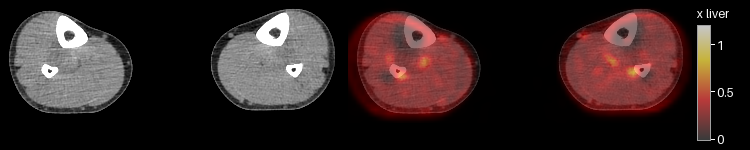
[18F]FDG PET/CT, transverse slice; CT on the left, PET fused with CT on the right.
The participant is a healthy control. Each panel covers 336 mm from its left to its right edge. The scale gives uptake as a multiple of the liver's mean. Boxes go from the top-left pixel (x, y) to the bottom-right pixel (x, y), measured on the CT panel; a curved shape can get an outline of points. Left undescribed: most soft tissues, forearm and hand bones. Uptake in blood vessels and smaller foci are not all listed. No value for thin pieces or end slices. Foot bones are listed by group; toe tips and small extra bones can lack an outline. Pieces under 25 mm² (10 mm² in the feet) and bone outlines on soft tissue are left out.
Lower legs.
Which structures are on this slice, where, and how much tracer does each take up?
[{"structure": "left fibula", "location": "(286, 63) to (302, 76)"}, {"structure": "right fibula", "location": "(41, 64) to (57, 77)"}, {"structure": "left tibia", "location": "(256, 13) to (289, 46)", "uptake": "about 0.1 x liver"}, {"structure": "right tibia", "location": "(56, 15) to (87, 48)", "uptake": "about 0.2 x liver"}]